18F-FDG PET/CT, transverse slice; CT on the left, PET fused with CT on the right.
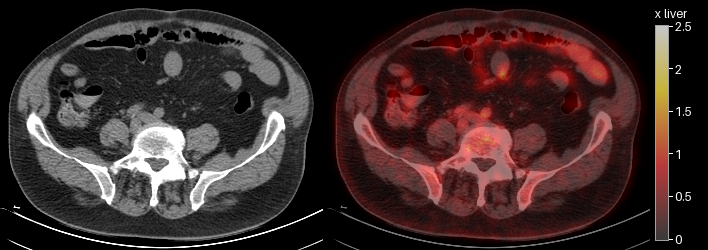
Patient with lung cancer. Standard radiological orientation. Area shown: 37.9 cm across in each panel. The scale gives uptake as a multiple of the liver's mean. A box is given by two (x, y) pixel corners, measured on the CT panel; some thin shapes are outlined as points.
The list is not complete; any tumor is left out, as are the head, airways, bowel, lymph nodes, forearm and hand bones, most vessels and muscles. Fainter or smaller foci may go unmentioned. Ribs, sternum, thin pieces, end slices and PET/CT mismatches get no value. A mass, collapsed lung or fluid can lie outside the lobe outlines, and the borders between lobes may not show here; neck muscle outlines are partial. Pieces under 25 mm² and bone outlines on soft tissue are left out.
Pelvis.
Left common iliac artery at (154, 107)-(164, 117). Right iliac artery at (127, 104)-(143, 117). The left common iliac vein is at (140, 113)-(159, 123). The right common iliac vein is at (130, 117)-(141, 132). Left deep back muscles, (160, 185)-(187, 217), mean uptake 0.3 times the liver's. Right deep back muscles (116, 178)-(149, 214): mean uptake 0.3 times the liver's. Left gluteus maximus: (215, 197)-(234, 209). Right gluteus maximus: (75, 197)-(85, 202). Left gluteus medius outline (279, 138) (282, 139) (281, 156) (275, 170) (266, 180) (245, 190) (217, 196) (207, 194) (214, 183) (257, 160): mean uptake 0.3 times the liver's. Right gluteus medius outline (34, 140) (88, 172) (96, 181) (98, 190) (91, 192) (46, 171) (34, 151): mean uptake 0.3 times the liver's. Left psoas (187, 125)-(217, 153): mean uptake 0.4 times the liver's. Left iliacus outline (263, 123) (263, 138) (251, 154) (222, 168) (211, 169) (207, 166) (209, 161) (218, 156) (229, 156) (249, 146): mean uptake 0.3 times the liver's. The right psoas is at (101, 120)-(128, 145), mean uptake 0.4 times the liver's. Right iliacus: (66, 148)-(100, 163). Left ilium, outline (273, 112) (281, 116) (284, 125) (274, 142) (251, 160) (211, 182) (204, 191) (202, 203) (194, 210) (190, 195) (201, 174) (205, 171) (227, 170) (253, 155) (265, 138) (268, 120), mean uptake 0.6 times the liver's. Right ilium, outline (33, 113) (40, 119) (53, 144) (86, 163) (106, 168) (114, 185) (110, 203) (102, 197) (98, 181) (86, 167) (44, 145) (28, 129) (27, 122), mean uptake 0.7 times the liver's. The sacrum is at (189, 170)-(197, 177). Vertebra outline (156, 127) (179, 132) (176, 138) (187, 166) (171, 168) (178, 177) (164, 179) (157, 186) (156, 203) (151, 205) (151, 175) (135, 166) (116, 166) (115, 162) (132, 152) (139, 134): mean uptake 0.7 times the liver's.